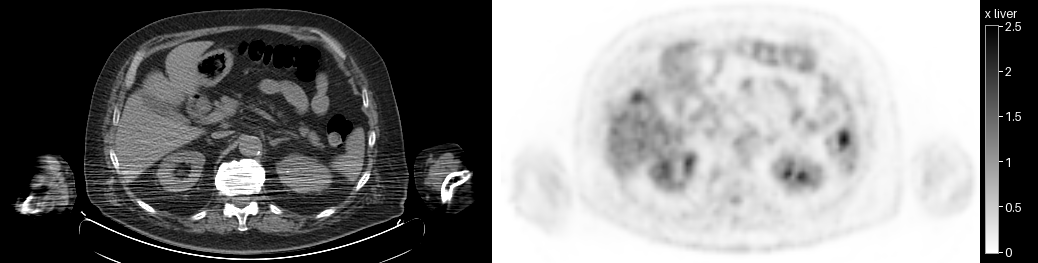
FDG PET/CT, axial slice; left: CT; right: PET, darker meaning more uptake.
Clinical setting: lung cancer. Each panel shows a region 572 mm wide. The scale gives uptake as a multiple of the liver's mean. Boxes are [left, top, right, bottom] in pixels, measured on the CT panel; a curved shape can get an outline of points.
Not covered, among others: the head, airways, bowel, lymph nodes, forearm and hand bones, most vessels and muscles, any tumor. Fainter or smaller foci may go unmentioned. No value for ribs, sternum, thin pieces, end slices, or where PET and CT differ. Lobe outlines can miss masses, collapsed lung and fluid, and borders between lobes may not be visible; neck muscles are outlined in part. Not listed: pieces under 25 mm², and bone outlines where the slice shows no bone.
The slice passes through the abdomen.
Outlined structures:
Left adrenal gland: [269, 137, 287, 145]
Right adrenal gland: [206, 139, 212, 144]
Gallbladder: [142, 94, 159, 108] and [167, 107, 182, 118]
Left kidney: [275, 154, 331, 193]; mean uptake 1.1 times the liver's
Right kidney: [156, 150, 204, 191]; mean uptake 1.2 times the liver's
Liver: [115, 41, 212, 180]; mean uptake on this slice 1.0 times the whole liver's mean
Pancreas: [215, 95, 240, 116] and [299, 126, 323, 148]; mean uptake 0.5 times the liver's
Spleen: [332, 127, 364, 180]; mean uptake 0.7 times the liver's away from the focus
Stomach: [195, 49, 232, 86]; mean uptake 0.3 times the liver's
Aorta: [238, 135, 262, 156]; mean uptake 0.8 times the liver's
Inferior vena cava: [211, 131, 228, 138]
Portal and splenic vein: [206, 112, 225, 122] and [251, 107, 274, 121]
Left deep back muscles: [248, 213, 296, 232]; mean uptake 0.3 times the liver's
Right deep back muscles: [192, 212, 236, 232]; mean uptake 0.3 times the liver's
Left humerus: [441, 171, 468, 200]; mean uptake 0.2 times the liver's
Vertebrae (parts of two levels): [216, 160, 259, 193] and [226, 191, 244, 195] and [251, 202, 256, 212] and [223, 204, 230, 215] and [228, 206, 255, 230]
Right ribs: [113, 109, 118, 124] and [110, 151, 118, 169] and [138, 201, 153, 212] and [193, 212, 205, 218]
Left ribs: [363, 90, 367, 106] and [369, 132, 374, 146] and [357, 173, 369, 189] and [270, 205, 280, 213] and [316, 209, 333, 217]
There is a focus of increased uptake in the spleen (peak uptake 2.3 times the liver's mean), at [349, 135, 354, 142].